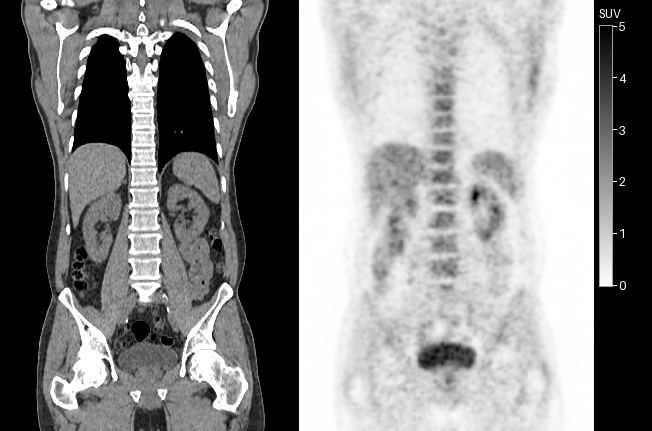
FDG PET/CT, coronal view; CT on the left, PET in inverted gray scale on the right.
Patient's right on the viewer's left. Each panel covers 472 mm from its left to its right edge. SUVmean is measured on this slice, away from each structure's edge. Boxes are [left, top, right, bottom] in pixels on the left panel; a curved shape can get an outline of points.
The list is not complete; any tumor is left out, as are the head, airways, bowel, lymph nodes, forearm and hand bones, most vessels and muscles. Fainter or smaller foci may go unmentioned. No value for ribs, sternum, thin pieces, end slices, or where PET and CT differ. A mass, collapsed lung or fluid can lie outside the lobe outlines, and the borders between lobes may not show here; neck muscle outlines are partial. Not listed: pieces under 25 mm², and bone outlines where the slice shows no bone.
The plane lies in the back part of the trunk.
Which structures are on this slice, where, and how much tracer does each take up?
Structures:
- Urinary bladder: [118, 347, 176, 368]; peak SUV 4.9 in this picture
- Left kidney: [166, 184, 208, 241]; SUVmean 2.4, above the liver
- Right kidney: [82, 193, 120, 261]; SUVmean 1.9, similar to the liver
- Liver: [68, 144, 125, 226]; SUVmean 2.0
- Left lower lobe: [157, 56, 216, 171]; SUVmean 0.4, well below the liver
- Right lower lobe: [72, 69, 130, 160]; SUVmean 0.5, well below the liver
- Left upper lobe: [161, 32, 205, 80]; SUVmean 0.5, well below the liver
- Right upper lobe: [84, 36, 125, 80]; SUVmean 0.5, well below the liver
- Spleen: [172, 152, 219, 203]; SUVmean 1.8, similar to the liver
- Left iliac artery: [159, 290, 170, 314]
- Left iliac vein: [151, 290, 162, 301] and [170, 317, 178, 331]
- Right iliac vein: [118, 292, 136, 325]; SUVmean 1.0, below the liver
- Left deep back muscles: [145, 0, 165, 29]; SUVmean 0.8
- Right deep back muscles: [119, 0, 137, 33]; SUVmean 1.0
- Left gluteus maximus: [232, 422, 239, 430]
- Right gluteus maximus: [58, 416, 71, 430]; SUVmean 0.5
- Left gluteus medius: [224, 298, 243, 361]; SUVmean 1.0
- Right gluteus medius: [46, 304, 67, 376]; SUVmean 0.8
- Left gluteus minimus: [213, 309, 233, 363]; SUVmean 1.0
- Right gluteus minimus: [58, 315, 80, 376]; SUVmean 1.1
- Left iliopsoas: outline 163,217 186,275 191,306 195,307 207,302 216,290 214,304 188,331 180,329 170,310 168,296 164,288 163,251 161,246 164,231; SUVmean 0.8
- Right iliopsoas: outline 124,212 126,214 125,233 128,245 127,289 111,331 104,334 89,319 82,316 74,300 83,307 101,308 101,289 105,268 107,267 109,255 112,252 119,223; SUVmean 0.9
- Left ilium and acetabulum: outline 222,283 229,285 232,293 218,309 212,324 210,336 215,345 213,353 203,351 192,359 188,359 185,362 185,372 183,376 180,376 179,371 187,337 193,326 215,303; SUVmean 1.2
- Left inferior pubic (ischiopubic) ramus: [158, 388, 166, 398]
- Right ilium and acetabulum: outline 65,287 71,294 73,306 76,310 103,335 115,373 115,379 112,378 110,371 105,366 89,359 81,361 77,355 82,344 79,328 71,311 59,299 60,292; SUVmean 1.2
- Right inferior pubic (ischiopubic) ramus: [130, 390, 139, 400]
- Right clavicle: [62, 0, 72, 5]
- Left femur: [190, 350, 246, 411]; SUVmean 0.7
- Right femur: [51, 356, 105, 409]; SUVmean 0.6
- Left scapula: outline 231,0 240,0 240,5 236,10 233,10 230,13 227,19 226,29 224,34 225,51 232,73 233,87 236,92 234,113 232,115 229,115 228,113 228,101 230,95 230,79 226,61 226,56 224,51 224,45 222,42 221,37 215,35 214,33 212,33 209,30 210,28 217,28 219,24 226,18 227,16 227,6; SUVmean 0.9
- Right scapula: outline 57,21 65,28 75,28 70,35 64,37 61,45 58,78 62,110 59,113 57,62 60,37 55,25 and [41, 0, 55, 10]; SUVmean 0.7
- Vertebrae (parts of 17 levels): [140, 0, 143, 5] and [139, 13, 143, 21] and [160, 21, 162, 25] and [137, 24, 147, 35] and [121, 30, 140, 48] and [142, 32, 160, 46] and [146, 45, 152, 55] and [128, 47, 136, 55] and [130, 64, 139, 80] and [142, 64, 153, 80] and [130, 81, 152, 96] and [130, 97, 152, 111] and [132, 114, 154, 128] and [132, 131, 154, 145] and [130, 148, 155, 164] and [130, 169, 156, 185] and [129, 187, 157, 207] and [129, 210, 157, 229] and [128, 234, 161, 252] and [129, 259, 160, 278] and [132, 283, 159, 301]; SUVmean 2.3
- Right ribs: [87, 28, 120, 38] and [79, 47, 89, 59] and [119, 47, 126, 53] and [126, 58, 131, 70] and [77, 66, 84, 78] and [127, 75, 131, 87] and [74, 86, 80, 98] and [129, 92, 131, 98] and [72, 111, 76, 125] and [69, 137, 72, 153] and [65, 174, 66, 190] and [66, 225, 69, 233]
- Left ribs: outline 174,21 188,22 198,30 200,36 194,33 188,27 185,27 184,25 175,25 173,23 and [160, 32, 170, 40] and [199, 43, 208, 55] and [155, 45, 161, 53] and [152, 60, 156, 70] and [206, 62, 212, 74] and [153, 77, 156, 85] and [209, 81, 215, 93] and [211, 97, 215, 110] and [215, 120, 218, 132] and [217, 144, 220, 156] and [222, 176, 225, 190] and [222, 223, 223, 228]
Increased uptake in or close to the urinary bladder lies at [120, 345, 160, 366], [158, 358, 162, 359] and [170, 358, 171, 363]; highest among them: peak SUV 4.9 in this picture. On PET there is increased uptake at [174, 191, 179, 200], in or next to the left kidney (peak above SUV 5, the top of the scale).